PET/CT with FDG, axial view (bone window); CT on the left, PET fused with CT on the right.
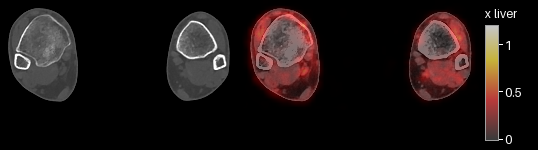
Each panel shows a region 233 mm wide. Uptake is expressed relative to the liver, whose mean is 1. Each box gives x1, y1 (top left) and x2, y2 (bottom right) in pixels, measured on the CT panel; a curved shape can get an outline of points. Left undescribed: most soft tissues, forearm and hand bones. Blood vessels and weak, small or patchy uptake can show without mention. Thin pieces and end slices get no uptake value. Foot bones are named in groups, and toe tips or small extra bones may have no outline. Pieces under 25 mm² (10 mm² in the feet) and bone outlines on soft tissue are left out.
Lower legs.
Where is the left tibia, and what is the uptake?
At x1=175 y1=20 x2=217 y2=59; mean uptake 0.1 times the liver's.
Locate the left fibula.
At x1=213 y1=53 x2=226 y2=68.
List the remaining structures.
Right tibia: x1=15 y1=14 x2=70 y2=65; mean uptake 0.1 times the liver's
Right fibula: x1=14 y1=53 x2=31 y2=68